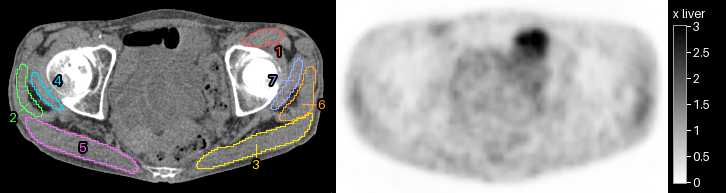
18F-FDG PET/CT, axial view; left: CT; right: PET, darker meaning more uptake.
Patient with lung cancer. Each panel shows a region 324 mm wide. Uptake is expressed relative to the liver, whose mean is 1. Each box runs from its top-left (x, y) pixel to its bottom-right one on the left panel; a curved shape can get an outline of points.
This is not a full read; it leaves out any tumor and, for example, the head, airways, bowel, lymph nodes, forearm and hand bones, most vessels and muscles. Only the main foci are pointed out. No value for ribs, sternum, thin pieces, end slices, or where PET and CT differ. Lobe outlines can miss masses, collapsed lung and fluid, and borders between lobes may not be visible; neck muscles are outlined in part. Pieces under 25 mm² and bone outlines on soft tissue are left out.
Pelvic level.
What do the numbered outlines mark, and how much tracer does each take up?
1: left iliopsoas, mean uptake 0.5 times the liver's
2: right gluteus medius, mean uptake 1.0 times the liver's
3: left gluteus maximus, mean uptake 0.8 times the liver's
4: right gluteus minimus, mean uptake 0.7 times the liver's
5: right gluteus maximus, mean uptake 0.8 times the liver's
6: left gluteus medius, mean uptake 1.1 times the liver's
7: left gluteus minimus, mean uptake 0.8 times the liver's
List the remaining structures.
Left external iliac or femoral artery: (237, 30) to (245, 38)
Right external iliac or femoral artery: (94, 30) to (101, 37)
Left external iliac or femoral vein: (225, 34) to (236, 44)
Right external iliac or femoral vein: (102, 34) to (113, 43)
Right iliopsoas: (60, 26) to (93, 43); mean uptake 0.6 times the liver's
Left ilium and acetabulum: (225, 44) to (278, 116); mean uptake 0.5 times the liver's
Right ilium and acetabulum: (63, 44) to (116, 119); mean uptake 0.6 times the liver's
Coccyx or lowest sacrum: (154, 167) to (175, 177)
Left femur: (244, 59) to (276, 91); mean uptake 0.3 times the liver's
Right femur: (47, 49) to (91, 96); mean uptake 0.3 times the liver's
Further areas of uptake in the abdomen or pelvis: (180, 30) to (211, 58); peak above 3 times the liver's mean, the top of the scale.